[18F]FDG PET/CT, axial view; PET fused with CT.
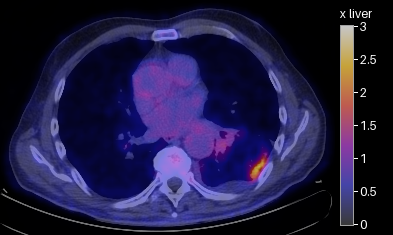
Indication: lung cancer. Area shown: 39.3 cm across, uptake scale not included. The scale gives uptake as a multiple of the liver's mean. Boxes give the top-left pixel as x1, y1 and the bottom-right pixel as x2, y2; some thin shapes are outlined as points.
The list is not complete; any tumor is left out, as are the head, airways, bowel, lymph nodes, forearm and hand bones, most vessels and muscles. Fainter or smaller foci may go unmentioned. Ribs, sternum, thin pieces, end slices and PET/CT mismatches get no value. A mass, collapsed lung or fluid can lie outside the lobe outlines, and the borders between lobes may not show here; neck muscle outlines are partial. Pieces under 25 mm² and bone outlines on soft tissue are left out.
Chest.
Structures:
Lower lobe of the right lung: x1=58 y1=113 x2=166 y2=198; about 0.3 x liver
Middle lobe of the right lung: x1=58 y1=50 x2=138 y2=124; about 0.2 x liver
Upper lobe of the left lung: x1=165 y1=35 x2=279 y2=140; about 0.2 x liver
Upper lobe of the right lung: x1=95 y1=39 x2=152 y2=65
Left atrium: x1=148 y1=97 x2=198 y2=134; about 0.8 x liver
Right atrium: x1=133 y1=86 x2=146 y2=108
Aorta: x1=135 y1=66 x2=170 y2=95 and x1=184 y1=131 x2=214 y2=158; about 0.8 x liver
Pulmonary artery: x1=168 y1=57 x2=196 y2=83; about 0.7 x liver
Left paraspinal muscles: x1=179 y1=195 x2=209 y2=212; about 0.4 x liver
Right paraspinal muscles: x1=141 y1=197 x2=170 y2=213; about 0.4 x liver
Left scapula: outline 305,112 308,114 305,127 298,135 292,148 281,159 281,156 286,149 293,143 295,133
Right scapula: outline 31,146 38,151 56,173 69,177 71,181 61,179 56,176 45,163 39,162 33,156
Sternum: x1=152 y1=29 x2=177 y2=40
Vertebrae (parts of two levels): x1=156 y1=147 x2=189 y2=192 and x1=164 y1=191 x2=185 y2=205 and x1=148 y1=194 x2=156 y2=200
Right ribs: x1=55 y1=80 x2=64 y2=102 and x1=51 y1=120 x2=57 y2=136 and x1=56 y1=143 x2=65 y2=159 and x1=72 y1=170 x2=89 y2=194 and outline 157,175 160,175 161,182 144,201 126,207 116,206 118,203 140,194 154,181
Left ribs: x1=269 y1=72 x2=280 y2=92 and x1=279 y1=108 x2=286 y2=124 and x1=275 y1=135 x2=283 y2=153 and x1=255 y1=164 x2=271 y2=189 and outline 188,174 192,174 197,183 210,191 236,197 230,199 205,197 187,183
There is a focus of increased uptake in the chest, left of the midline, next to a left rib (up to 2.6 x liver), at x1=249 y1=155 x2=266 y2=180.